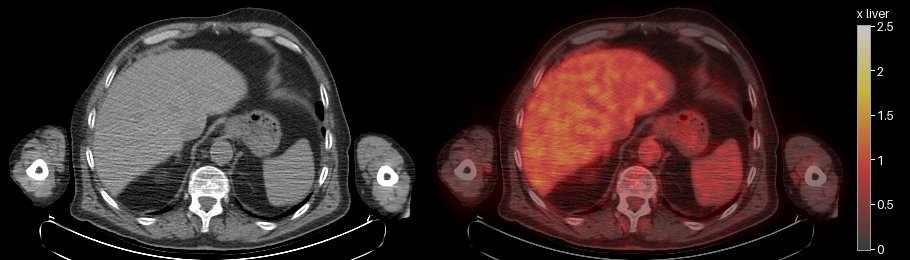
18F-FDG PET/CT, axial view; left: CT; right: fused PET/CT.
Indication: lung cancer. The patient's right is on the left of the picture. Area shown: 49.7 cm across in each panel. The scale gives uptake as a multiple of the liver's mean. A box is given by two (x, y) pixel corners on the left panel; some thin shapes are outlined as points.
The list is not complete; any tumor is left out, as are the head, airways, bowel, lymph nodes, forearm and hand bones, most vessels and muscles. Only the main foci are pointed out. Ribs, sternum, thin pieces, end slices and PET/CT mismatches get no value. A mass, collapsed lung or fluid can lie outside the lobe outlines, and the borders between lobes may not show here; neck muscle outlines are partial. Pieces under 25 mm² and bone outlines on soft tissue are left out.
Abdominal level.
Structures:
- Right adrenal gland: (175, 147)-(182, 158)
- Liver: (93, 49)-(247, 195); here 1.0 times the whole liver's mean
- Left lower lobe: (288, 206)-(298, 213)
- Spleen: (263, 138)-(314, 205); mean uptake 0.7 times the liver's
- Stomach: (230, 110)-(280, 155); mean uptake 0.7 times the liver's
- Aorta: (210, 140)-(232, 163); mean uptake 0.8 times the liver's
- Inferior vena cava: (181, 123)-(202, 139); mean uptake 0.7 times the liver's
- Left deep back muscles: (211, 216)-(256, 239); mean uptake 0.3 times the liver's
- Right deep back muscles: (151, 214)-(200, 236); mean uptake 0.4 times the liver's
- Left humerus: (377, 166)-(397, 186); mean uptake 0.2 times the liver's
- Right humerus: (27, 159)-(47, 179); mean uptake 0.2 times the liver's
- Vertebrae (parts of two levels): (189, 166)-(227, 210) and outline (194, 209) (198, 209) (205, 213) (212, 210) (219, 210) (220, 212) (213, 215) (208, 220) (207, 230) (202, 231) (202, 219) (193, 211); mean uptake 0.6 times the liver's
- Right ribs: (106, 69)-(115, 86) and (88, 110)-(94, 127) and (86, 149)-(92, 167) and (101, 190)-(117, 207) and (138, 218)-(154, 224)
- Left ribs: (320, 86)-(328, 107) and (326, 131)-(331, 148) and (320, 167)-(327, 184) and (292, 204)-(308, 218) and (256, 222)-(275, 229)